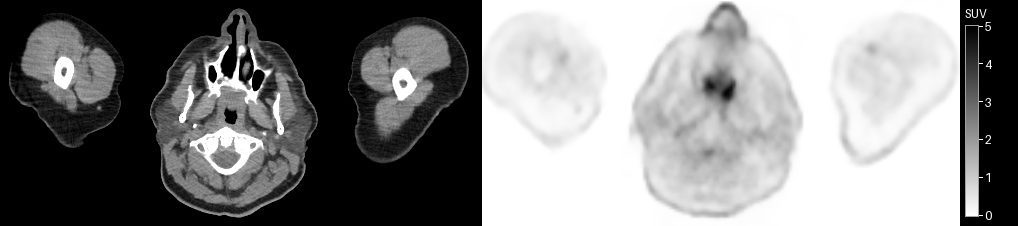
FDG PET/CT, axial view; left: CT; right: PET, darker meaning more uptake.
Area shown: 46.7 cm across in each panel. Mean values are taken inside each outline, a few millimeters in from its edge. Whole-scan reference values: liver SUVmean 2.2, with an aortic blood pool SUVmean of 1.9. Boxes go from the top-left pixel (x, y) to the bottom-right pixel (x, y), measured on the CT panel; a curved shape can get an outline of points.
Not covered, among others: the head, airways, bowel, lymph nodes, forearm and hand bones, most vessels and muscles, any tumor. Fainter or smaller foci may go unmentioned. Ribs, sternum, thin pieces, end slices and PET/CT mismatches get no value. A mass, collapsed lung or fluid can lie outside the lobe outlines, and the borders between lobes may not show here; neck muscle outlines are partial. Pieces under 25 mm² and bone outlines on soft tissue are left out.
Level of the upper cervical spine.
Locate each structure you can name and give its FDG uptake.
Outlined structures:
- Left humerus: (393, 67) to (415, 99); SUVmean 0.6
- Right humerus: (54, 56) to (73, 88); SUVmean 0.4
- Cervical vertebrae (parts of two levels): outline (222, 128) (247, 135) (262, 144) (261, 148) (250, 152) (235, 171) (227, 174) (219, 172) (212, 162) (222, 169) (230, 169) (240, 160) (241, 154) (232, 135) (220, 135) (215, 149) (207, 156) (202, 144) (198, 143) (197, 149) (190, 145) and (220, 134) to (231, 145); SUVmean 1.3
Focal uptake at the level of the upper neck, over 4 cm in front of the spine, at (222, 73) to (252, 101): peak SUV 4.9 in this picture.